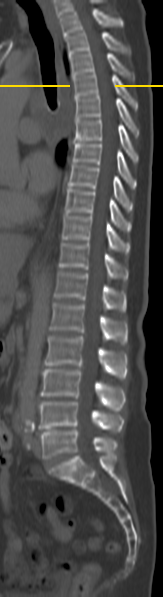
Sagittal CT along the spine; the yellow line, broken over the vertebra, marks the level of the next picture.
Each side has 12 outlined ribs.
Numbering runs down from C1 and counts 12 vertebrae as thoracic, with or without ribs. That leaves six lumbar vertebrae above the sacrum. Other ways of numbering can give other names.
The slice is at T5.
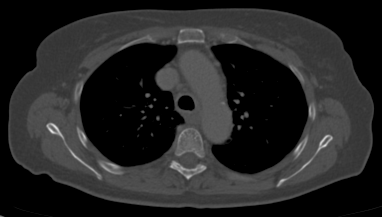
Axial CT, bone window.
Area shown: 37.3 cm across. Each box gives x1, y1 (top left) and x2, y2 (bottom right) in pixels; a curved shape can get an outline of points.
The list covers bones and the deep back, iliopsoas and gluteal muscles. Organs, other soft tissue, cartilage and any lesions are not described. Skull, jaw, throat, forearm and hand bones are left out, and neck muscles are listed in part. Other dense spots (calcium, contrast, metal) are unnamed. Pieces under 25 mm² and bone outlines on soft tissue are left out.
The T5 vertebra is at x1=175 y1=128 x2=203 y2=157 and x1=169 y1=161 x2=206 y2=178. Left 2nd rib at x1=230 y1=38 x2=245 y2=44. The left 3rd rib is at x1=290 y1=65 x2=303 y2=83. The left 4th rib is at x1=309 y1=104 x2=314 y2=120. Left 5th rib at x1=293 y1=136 x2=306 y2=160. Right 2nd rib at x1=119 y1=36 x2=149 y2=49. Right 3rd rib at x1=75 y1=82 x2=81 y2=101. Right 4th rib at x1=78 y1=128 x2=86 y2=147. Right 5th rib at x1=99 y1=162 x2=123 y2=174. Sternum at x1=178 y1=29 x2=203 y2=42. Left scapula at x1=278 y1=135 x2=332 y2=185. Right scapula: outline 48,123 53,123 57,126 71,150 93,168 100,177 71,154 63,140 48,130 46,127. Left deep back muscles at x1=192 y1=173 x2=224 y2=191. The right deep back muscles are at x1=149 y1=172 x2=183 y2=189.